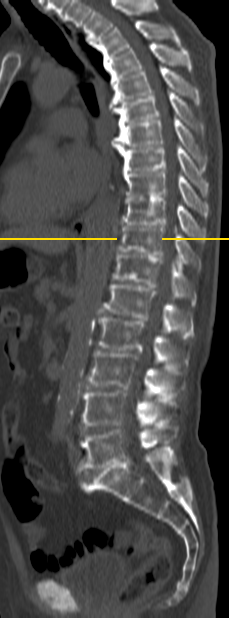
The yellow line on this side view shows where the following axial slice lies.
The slice is at T11.
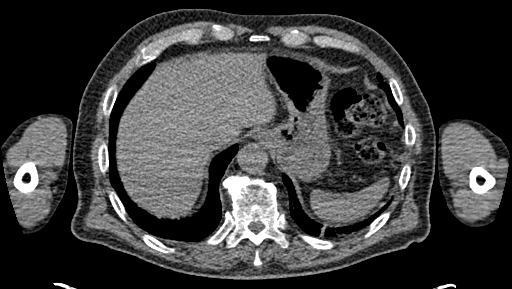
Axial CT, soft-tissue window.
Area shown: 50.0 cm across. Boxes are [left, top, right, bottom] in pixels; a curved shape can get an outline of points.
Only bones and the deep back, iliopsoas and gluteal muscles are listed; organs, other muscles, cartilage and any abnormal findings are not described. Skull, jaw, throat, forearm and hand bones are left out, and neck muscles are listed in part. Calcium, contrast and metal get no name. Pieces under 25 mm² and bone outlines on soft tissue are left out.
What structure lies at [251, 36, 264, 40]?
Sternum.
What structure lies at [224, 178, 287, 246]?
T11 vertebra.
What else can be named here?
Right 8th rib: [98, 143, 108, 171]
Right 11th rib: outline 227,213 230,214 233,220 232,228 218,242 209,244 207,241 224,224
Left 9th rib: [400, 164, 410, 188]
Right 9th rib: [109, 192, 123, 219]
Left 8th rib: [406, 126, 414, 143]
Right deep back muscles: [194, 243, 253, 263]
Right humerus: [14, 162, 37, 193]
Right 6th rib: [141, 50, 147, 62]
Left 11th rib: [304, 237, 333, 248] and [279, 216, 283, 226]
Left 7th rib: [389, 78, 402, 103]
Left humerus: [470, 167, 494, 193]
Left deep back muscles: [263, 241, 314, 263]
Right 10th rib: [143, 235, 173, 252]
Right 7th rib: [104, 87, 116, 112]
Part of T10: [254, 253, 260, 265]
Left 10th rib: [366, 213, 388, 236]